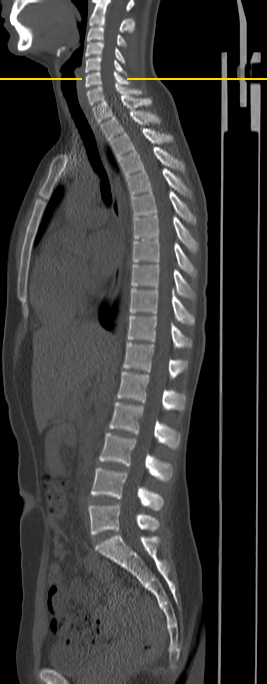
Sagittal CT along the spine; the yellow line, broken over the vertebra, marks the level of the next picture.
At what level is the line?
Level: C6.
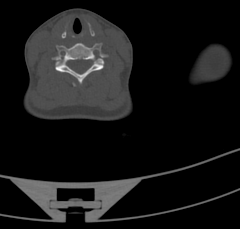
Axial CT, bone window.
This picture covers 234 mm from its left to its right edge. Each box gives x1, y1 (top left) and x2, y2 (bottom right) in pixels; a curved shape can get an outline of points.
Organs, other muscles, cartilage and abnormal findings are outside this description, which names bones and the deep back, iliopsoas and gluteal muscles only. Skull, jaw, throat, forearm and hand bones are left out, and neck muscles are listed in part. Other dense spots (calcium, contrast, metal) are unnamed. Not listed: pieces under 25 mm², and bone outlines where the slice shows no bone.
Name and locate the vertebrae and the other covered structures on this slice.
C6 vertebra: x1=53 y1=43 x2=107 y2=83.